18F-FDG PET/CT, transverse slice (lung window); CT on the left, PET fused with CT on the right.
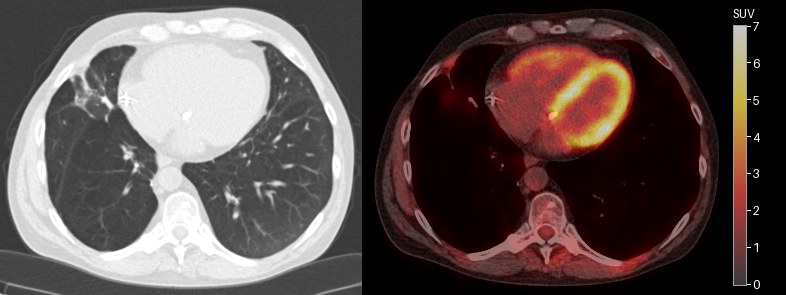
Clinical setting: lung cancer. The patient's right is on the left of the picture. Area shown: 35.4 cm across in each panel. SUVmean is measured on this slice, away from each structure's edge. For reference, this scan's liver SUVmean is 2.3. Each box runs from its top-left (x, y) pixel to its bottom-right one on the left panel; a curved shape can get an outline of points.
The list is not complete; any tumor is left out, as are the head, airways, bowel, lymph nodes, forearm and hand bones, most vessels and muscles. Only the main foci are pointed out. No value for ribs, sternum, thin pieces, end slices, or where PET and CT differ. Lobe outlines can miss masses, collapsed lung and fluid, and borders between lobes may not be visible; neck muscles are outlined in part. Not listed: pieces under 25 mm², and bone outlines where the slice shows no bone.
Chest.
[{"structure": "left lower lobe", "location": "(181, 98) to (332, 258)", "uptake": "SUVmean about 0.3, well below the liver"}, {"structure": "right lower lobe", "location": "(47, 129) to (157, 251)", "uptake": "SUVmean about 0.3, well below the liver"}, {"structure": "right middle lobe", "location": "(44, 45) to (135, 175)", "uptake": "SUVmean about 0.3, well below the liver"}, {"structure": "left upper lobe", "location": "outline (252, 41) (269, 42) (279, 49) (308, 76) (319, 97) (295, 100) (259, 128) (250, 131) (266, 112) (270, 94) (270, 76) (263, 49)", "uptake": "SUVmean about 0.3, well below the liver"}, {"structure": "myocardium", "location": "outline (240, 58) (259, 62) (268, 73) (268, 100) (259, 120) (240, 140) (216, 148) (209, 142) (237, 129) (255, 108) (261, 94) (260, 73) (251, 66) (233, 69) (192, 103) (185, 117) (181, 115) (180, 104) (184, 96) (213, 70)", "uptake": "SUVmean about 5.0, well above the liver"}, {"structure": "left atrium", "location": "(170, 121) to (206, 152)", "uptake": "SUVmean about 2.1, similar to the liver"}, {"structure": "right atrium", "location": "(120, 79) to (179, 140)", "uptake": "SUVmean about 1.5, below the liver"}, {"structure": "left ventricle", "location": "(186, 67) to (260, 141)", "uptake": "SUVmean about 2.9, above the liver"}, {"structure": "right ventricle", "location": "(144, 44) to (239, 106)", "uptake": "SUVmean about 2.5, similar to the liver"}, {"structure": "aorta", "location": "(158, 167) to (182, 189)", "uptake": "SUVmean about 1.1, below the liver"}, {"structure": "left deep back muscles", "location": "(184, 250) to (235, 275)", "uptake": "SUVmean about 1.5"}, {"structure": "right deep back muscles", "location": "(123, 249) to (174, 269)", "uptake": "SUVmean about 1.0"}, {"structure": "sternum", "location": "(184, 25) to (199, 33)"}, {"structure": "vertebrae (parts of two levels)", "location": "(146, 193) to (208, 252) and (173, 247) to (185, 262)", "uptake": "SUVmean about 1.4"}, {"structure": "right ribs", "location": "(55, 66) to (71, 86) and (36, 121) to (43, 145) and (38, 161) to (45, 183) and (50, 210) to (74, 243) and outline (158, 223) (161, 224) (161, 230) (147, 242) (143, 250) (119, 258) (103, 257) (106, 253) (119, 252) (135, 244)"}, {"structure": "left ribs", "location": "(286, 47) to (305, 69) and (326, 104) to (336, 125) and (333, 156) to (339, 177) and (293, 215) to (322, 248) and outline (201, 224) (207, 227) (226, 250) (254, 263) (243, 265) (212, 252) (199, 231)"}]